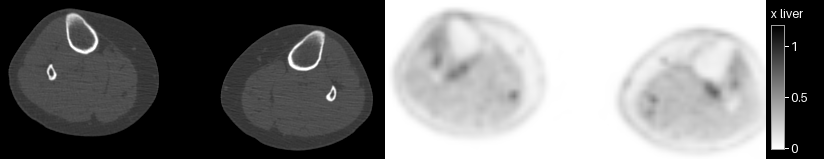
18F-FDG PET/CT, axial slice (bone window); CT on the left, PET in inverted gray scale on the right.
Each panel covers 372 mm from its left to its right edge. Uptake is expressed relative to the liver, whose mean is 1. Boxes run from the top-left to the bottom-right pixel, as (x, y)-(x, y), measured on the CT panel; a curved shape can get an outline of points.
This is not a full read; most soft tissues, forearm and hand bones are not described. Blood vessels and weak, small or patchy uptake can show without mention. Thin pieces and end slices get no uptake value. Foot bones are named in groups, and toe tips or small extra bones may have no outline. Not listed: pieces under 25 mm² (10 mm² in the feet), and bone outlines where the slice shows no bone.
Lower legs.
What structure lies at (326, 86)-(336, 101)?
Left fibula.
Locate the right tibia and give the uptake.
At (65, 12)-(98, 55); mean uptake 0.1 times the liver's.
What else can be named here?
Left tibia: (287, 29)-(325, 71); mean uptake 0.2 times the liver's
Right fibula: (46, 64)-(56, 80)